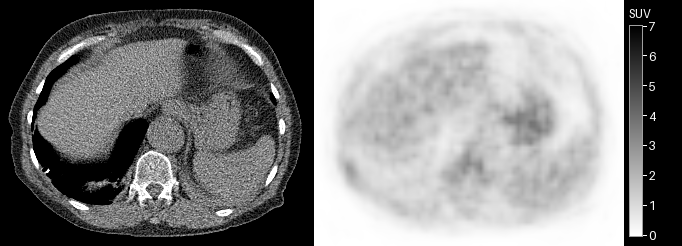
[18F]FDG PET/CT, axial slice; CT on the left, PET in inverted gray scale on the right.
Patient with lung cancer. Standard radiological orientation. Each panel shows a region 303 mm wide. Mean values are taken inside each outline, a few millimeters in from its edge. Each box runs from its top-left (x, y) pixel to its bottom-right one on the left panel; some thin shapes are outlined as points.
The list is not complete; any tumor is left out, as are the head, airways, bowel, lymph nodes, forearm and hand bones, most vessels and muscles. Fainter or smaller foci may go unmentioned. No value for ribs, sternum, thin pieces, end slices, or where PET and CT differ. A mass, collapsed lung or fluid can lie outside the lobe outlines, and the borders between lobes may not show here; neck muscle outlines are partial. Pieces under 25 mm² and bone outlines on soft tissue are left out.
Level of the lung bases and upper abdomen.
[{"structure": "liver", "location": "(35, 38) to (182, 159)", "uptake": "SUVmean 1.9"}, {"structure": "right lower lobe", "location": "outline (134, 123) (147, 126) (121, 177) (114, 181) (107, 176) (98, 180) (86, 179) (80, 186) (81, 190) (86, 186) (82, 191) (89, 193) (106, 186) (120, 187) (113, 197) (107, 199) (108, 203) (86, 202) (62, 193) (52, 182) (54, 178) (48, 176) (50, 169) (43, 169) (35, 156) (32, 140) (36, 132) (61, 163) (82, 167) (107, 166) (117, 153) (118, 141) (126, 127) and (34, 70) to (57, 112)", "uptake": "SUVmean 0.9"}, {"structure": "right middle lobe", "location": "(54, 57) to (74, 74)"}, {"structure": "spleen", "location": "(192, 135) to (274, 197)", "uptake": "SUVmean 1.8"}, {"structure": "stomach", "location": "(188, 92) to (241, 149)", "uptake": "SUVmean 2.9"}, {"structure": "aorta", "location": "(146, 117) to (184, 151)", "uptake": "SUVmean 1.4"}, {"structure": "inferior vena cava", "location": "(118, 106) to (141, 120)"}, {"structure": "left deep back muscles", "location": "(162, 203) to (211, 225)", "uptake": "SUVmean 0.9"}, {"structure": "right deep back muscles", "location": "(97, 203) to (150, 223)", "uptake": "SUVmean 1.1"}, {"structure": "vertebra", "location": "(134, 150) to (174, 205)", "uptake": "SUVmean 2.5"}, {"structure": "right ribs", "location": "(37, 80) to (44, 92) and (28, 110) to (31, 122) and (31, 149) to (37, 166) and (130, 184) to (136, 195) and (69, 200) to (87, 208)"}, {"structure": "left ribs", "location": "(271, 83) to (278, 97) and (280, 120) to (284, 132) and (266, 166) to (276, 183) and (217, 209) to (231, 214)"}]